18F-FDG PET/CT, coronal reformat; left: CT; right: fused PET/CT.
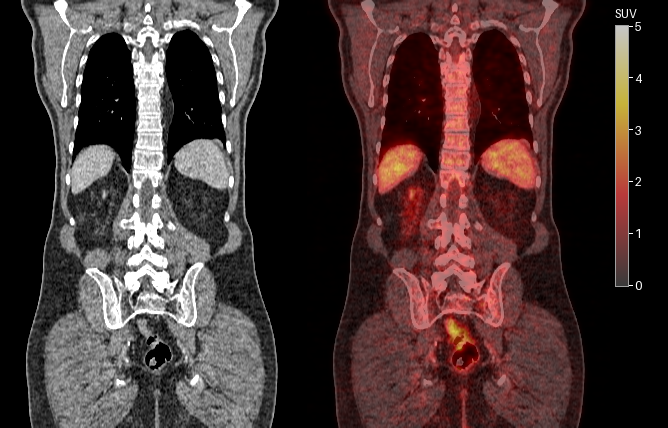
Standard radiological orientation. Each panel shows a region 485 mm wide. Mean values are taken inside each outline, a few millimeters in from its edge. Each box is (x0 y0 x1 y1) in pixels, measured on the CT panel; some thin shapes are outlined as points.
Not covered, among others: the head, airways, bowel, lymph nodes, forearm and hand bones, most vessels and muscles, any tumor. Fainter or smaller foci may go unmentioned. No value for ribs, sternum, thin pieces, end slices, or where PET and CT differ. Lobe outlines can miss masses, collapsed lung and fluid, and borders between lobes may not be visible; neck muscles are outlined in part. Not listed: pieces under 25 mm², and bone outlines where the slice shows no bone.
The plane lies in the back part of the trunk.
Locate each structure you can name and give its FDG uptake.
The right kidney is at (101 190 106 198). Liver (70 145 114 194): SUVmean about 2.4. Left lower lobe (166 38 224 160): SUVmean about 0.5. Right lower lobe (72 58 135 170): SUVmean about 0.5. Left upper lobe: (173 30 200 40). The right upper lobe is at (87 34 130 65), SUVmean about 0.5. Spleen (174 139 227 189): SUVmean about 2.2. The left deep back muscles are at (151 0 171 27) and (162 240 184 266), SUVmean about 0.8. Right deep back muscles (123 2 143 29) and (120 250 124 254): SUVmean about 0.7. The left gluteus maximus is at (181 306 259 427), SUVmean about 0.5. Right gluteus maximus (46 312 132 427): SUVmean about 0.5. Left gluteus medius, (197 270 218 324), SUVmean about 0.7. Right gluteus medius, (77 274 102 328), SUVmean about 0.6. Right psoas at (122 190 130 215). Left ilium (180 263 203 326): SUVmean about 1.4. Left ischium: (190 374 199 386). Right ilium (86 267 119 328): SUVmean about 1.1. The right ischium is at (115 379 124 386). Sacrum, (115 278 182 326), SUVmean about 1.3. Left scapula outline 236,0 246,0 249,7 243,13 240,22 232,30 230,36 237,69 234,104 231,106 230,99 233,95 236,75 233,54 228,42 229,34 225,29 214,31 212,26 217,24 218,28 229,28 233,25 238,12: SUVmean about 0.6. Right scapula, outline 57,0 64,0 66,4 66,7 64,11 64,14 65,15 65,18 67,21 67,23 69,24 71,28 75,28 75,29 77,30 77,33 76,31 74,31 73,33 71,34 69,38 69,42 67,45 66,52 64,54 64,59 63,60 63,65 62,66 62,72 63,73 63,78 64,79 64,83 65,84 65,95 66,96 66,104 65,106 62,106 61,104 61,99 62,98 62,94 63,93 63,88 64,87 64,84 63,83 63,79 62,78 62,71 61,70 61,66 62,65 62,56 64,52 64,49 67,44 67,41 70,37 70,28 69,26 67,25 67,24 65,23 63,20 62,20 59,13 57,12 56,10 56,8 54,4 55,2 57,1 and (79 24 90 33), SUVmean about 0.8. The vertebrae (parts of 16 levels) are at (145 4 149 12) and (143 15 151 23) and (162 21 170 29) and (124 23 132 31) and (137 26 158 38) and (134 38 144 46) and (152 38 161 46) and (137 53 158 67) and (136 69 160 82) and (137 84 159 98) and (138 99 159 114) and (137 116 161 130) and (136 133 161 149) and (134 150 161 168) and (133 171 159 189) and (134 193 138 205) and (152 195 159 205) and (122 212 144 241) and (147 214 173 241) and (128 237 133 249) and (159 237 163 247) and (129 246 161 266) and (162 257 166 267) and (128 265 163 279), SUVmean about 1.8. Right ribs: (108 24 111 27) and (87 36 97 44) and (124 36 132 42) and (132 49 136 59) and (79 56 86 67) and (133 62 136 72) and (76 75 81 87) and (76 96 80 106) and (73 116 77 127) and (68 143 72 151) and (66 175 69 183). The left ribs are at (174 21 199 29) and (164 34 170 42) and (204 38 212 46) and (159 47 163 59) and (213 54 218 65) and (160 64 161 72) and (217 73 222 83) and (219 92 224 104) and (222 115 224 127) and (227 141 229 151) and (230 176 232 187) and (225 212 227 221).